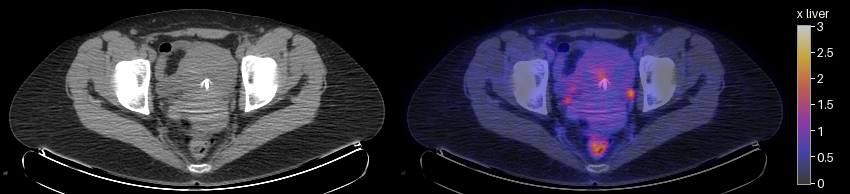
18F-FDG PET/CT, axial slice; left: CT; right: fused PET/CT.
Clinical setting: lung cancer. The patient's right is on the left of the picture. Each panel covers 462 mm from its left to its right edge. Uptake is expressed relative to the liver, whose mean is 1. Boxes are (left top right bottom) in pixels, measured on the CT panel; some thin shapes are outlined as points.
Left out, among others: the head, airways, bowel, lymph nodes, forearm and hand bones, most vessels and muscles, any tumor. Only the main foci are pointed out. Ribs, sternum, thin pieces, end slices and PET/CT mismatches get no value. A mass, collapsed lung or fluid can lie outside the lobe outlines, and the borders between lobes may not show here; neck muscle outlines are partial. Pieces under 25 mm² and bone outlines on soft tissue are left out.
Pelvis.
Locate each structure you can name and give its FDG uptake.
The left external iliac or femoral artery is at (244 42 250 47). The right external iliac or femoral artery is at (142 45 148 50). Left external iliac or femoral vein: (236 46 244 57). Right external iliac or femoral vein at (148 49 155 60). Left gluteus maximus outline 313,97 316,98 317,105 310,119 277,134 234,160 219,162 220,153 251,124: mean uptake 0.2 times the liver's. The right gluteus maximus is at outline 77,102 100,108 141,126 174,152 180,161 179,166 172,166 123,140 87,127 78,115, mean uptake 0.2 times the liver's. The left gluteus medius is at (291 54 320 102), mean uptake 0.3 times the liver's. Right gluteus medius, (67 53 95 104), mean uptake 0.3 times the liver's. The left gluteus minimus is at (280 52 301 95), mean uptake 0.2 times the liver's. Right gluteus minimus at (93 71 115 101). The left iliopsoas is at (248 32 285 55), mean uptake 0.3 times the liver's. The right iliopsoas is at (109 36 144 59), mean uptake 0.4 times the liver's. Left ilium and acetabulum, (242 56 276 111), mean uptake 0.4 times the liver's. The right ilium and acetabulum are at (116 59 149 114), mean uptake 0.5 times the liver's. Coccyx or lowest sacrum: (189 164 208 172). The left femur is at (256 69 274 88). Right femur: (112 71 134 93).